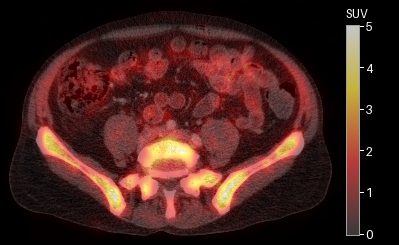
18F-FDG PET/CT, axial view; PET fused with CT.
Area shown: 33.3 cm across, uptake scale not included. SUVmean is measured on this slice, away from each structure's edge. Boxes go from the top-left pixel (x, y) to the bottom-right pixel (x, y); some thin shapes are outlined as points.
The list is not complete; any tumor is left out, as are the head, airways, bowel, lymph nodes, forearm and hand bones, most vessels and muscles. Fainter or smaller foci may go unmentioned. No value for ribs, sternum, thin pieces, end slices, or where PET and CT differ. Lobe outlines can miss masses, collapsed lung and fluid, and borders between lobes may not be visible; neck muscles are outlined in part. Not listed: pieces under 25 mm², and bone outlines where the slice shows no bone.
The slice passes through the pelvis.
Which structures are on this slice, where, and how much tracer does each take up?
[{"structure": "left iliac artery", "location": "(192, 134) to (202, 145)"}, {"structure": "right common iliac artery", "location": "(166, 120) to (176, 130)"}, {"structure": "left common iliac vein", "location": "(160, 129) to (190, 140)"}, {"structure": "right common iliac vein", "location": "(137, 127) to (162, 145)"}, {"structure": "left deep back muscles", "location": "(177, 198) to (213, 227)", "uptake": "SUVmean about 0.8"}, {"structure": "right deep back muscles", "location": "(128, 198) to (165, 225)", "uptake": "SUVmean about 0.7"}, {"structure": "left gluteus medius", "location": "outline (285, 157) (293, 158) (293, 165) (284, 176) (248, 199) (234, 202) (235, 192) (246, 180)", "uptake": "SUVmean about 0.8"}, {"structure": "right gluteus medius", "location": "outline (46, 157) (56, 158) (84, 174) (102, 192) (104, 202) (97, 202) (74, 183) (49, 170)", "uptake": "SUVmean about 0.8"}, {"structure": "left psoas", "location": "(202, 120) to (236, 162)", "uptake": "SUVmean about 0.9"}, {"structure": "left iliacus", "location": "(234, 161) to (245, 168)"}, {"structure": "right psoas", "location": "(105, 115) to (136, 157)", "uptake": "SUVmean about 0.9"}, {"structure": "right iliacus", "location": "(83, 157) to (105, 171)"}, {"structure": "left ilium", "location": "outline (292, 131) (301, 131) (304, 138) (301, 151) (282, 157) (246, 177) (231, 194) (228, 210) (224, 214) (218, 213) (212, 205) (212, 198) (229, 174) (270, 155)", "uptake": "SUVmean about 3.4"}, {"structure": "right ilium", "location": "outline (40, 126) (47, 126) (74, 157) (113, 181) (125, 203) (119, 216) (112, 213) (108, 198) (87, 174) (64, 159) (41, 151) (35, 139)", "uptake": "SUVmean about 3.3"}, {"structure": "sacrum", "location": "(118, 168) to (221, 191) and (163, 189) to (176, 210)", "uptake": "SUVmean about 3.0"}, {"structure": "vertebra", "location": "(140, 140) to (197, 163)", "uptake": "SUVmean about 3.8"}]